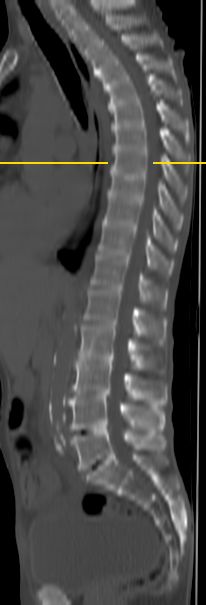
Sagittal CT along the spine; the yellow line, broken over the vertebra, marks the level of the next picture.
The line runs through the body of T8.
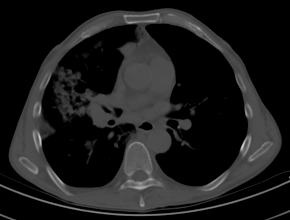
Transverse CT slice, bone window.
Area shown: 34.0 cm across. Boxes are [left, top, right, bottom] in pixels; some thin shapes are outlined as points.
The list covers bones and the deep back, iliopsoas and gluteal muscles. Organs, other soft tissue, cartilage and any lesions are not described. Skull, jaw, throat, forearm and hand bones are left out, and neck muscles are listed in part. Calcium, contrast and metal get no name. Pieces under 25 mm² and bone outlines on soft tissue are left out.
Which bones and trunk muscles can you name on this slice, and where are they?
[{"structure": "part of T7", "location": "[140, 198, 143, 206]"}, {"structure": "T8", "location": "[121, 142, 165, 189]"}, {"structure": "left rib 4", "location": "[198, 29, 221, 50]"}, {"structure": "left rib 5", "location": "[236, 75, 245, 91]"}, {"structure": "left rib 6", "location": "[245, 105, 251, 118]"}, {"structure": "left rib 7", "location": "[240, 136, 250, 156]"}, {"structure": "left rib 8", "location": "[200, 172, 227, 191]"}, {"structure": "right rib 4", "location": "[81, 33, 86, 38]"}, {"structure": "right rib 5", "location": "[40, 73, 49, 89]"}, {"structure": "right rib 6", "location": "[33, 103, 40, 117]"}, {"structure": "right rib 7", "location": "[33, 131, 41, 151]"}, {"structure": "right rib 8", "location": "[47, 167, 70, 195]"}, {"structure": "sternum", "location": "[123, 13, 160, 23]"}, {"structure": "left scapula", "location": "[248, 142, 271, 160]"}, {"structure": "right scapula", "location": "[19, 157, 38, 173]"}, {"structure": "left paraspinal muscles", "location": "[145, 189, 184, 205]"}, {"structure": "right paraspinal muscles", "location": "[102, 190, 137, 206]"}]